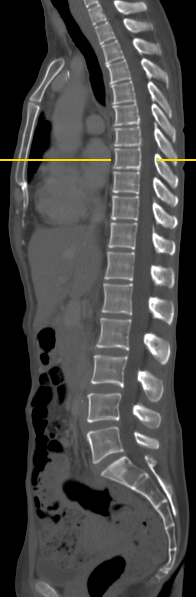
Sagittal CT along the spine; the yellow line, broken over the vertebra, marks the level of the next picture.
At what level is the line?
Level: T8.
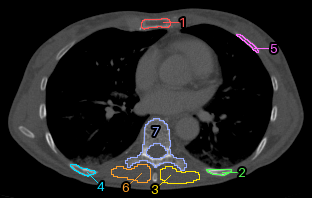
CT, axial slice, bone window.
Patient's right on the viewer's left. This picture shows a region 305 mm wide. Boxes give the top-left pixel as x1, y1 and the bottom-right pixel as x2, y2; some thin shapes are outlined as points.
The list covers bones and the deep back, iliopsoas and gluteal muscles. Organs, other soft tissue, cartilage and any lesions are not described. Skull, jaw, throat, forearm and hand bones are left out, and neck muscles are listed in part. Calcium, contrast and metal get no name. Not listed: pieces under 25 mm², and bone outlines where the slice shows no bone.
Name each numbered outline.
1: sternum
2: left 8th rib
3: left deep back muscles
4: right 8th rib
5: left 4th rib
6: right deep back muscles
7: T8 vertebra
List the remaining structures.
Part of T7: x1=153 y1=172 x2=156 y2=180
Left 5th rib: x1=271 y1=76 x2=276 y2=90
Left 6th rib: x1=270 y1=106 x2=276 y2=119
Left 7th rib: x1=252 y1=138 x2=266 y2=158
Right 4th rib: x1=57 y1=42 x2=73 y2=58
Right 5th rib: x1=40 y1=77 x2=47 y2=89
Right 6th rib: x1=40 y1=104 x2=46 y2=118
Right 7th rib: x1=46 y1=133 x2=55 y2=151
Right scapula: x1=20 y1=127 x2=32 y2=136